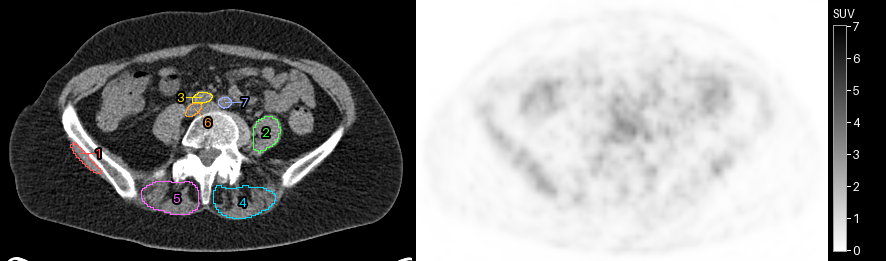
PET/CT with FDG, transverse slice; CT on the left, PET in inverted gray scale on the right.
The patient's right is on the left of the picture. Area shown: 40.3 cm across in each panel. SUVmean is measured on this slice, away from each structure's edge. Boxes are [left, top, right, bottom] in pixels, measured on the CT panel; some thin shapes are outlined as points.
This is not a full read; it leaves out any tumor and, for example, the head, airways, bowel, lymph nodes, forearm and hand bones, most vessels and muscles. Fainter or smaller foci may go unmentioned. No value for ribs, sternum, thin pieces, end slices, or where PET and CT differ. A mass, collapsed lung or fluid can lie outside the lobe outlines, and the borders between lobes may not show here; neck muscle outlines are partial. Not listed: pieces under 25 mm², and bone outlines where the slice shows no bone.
Lower abdomen, at the iliac crests.
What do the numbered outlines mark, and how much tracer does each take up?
1: right gluteus medius
2: left psoas, SUVmean 0.9
3: right iliac artery
4: left deep back muscles, SUVmean 0.6
5: right deep back muscles, SUVmean 0.7
6: right iliac vein
7: left common iliac artery
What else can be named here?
Left iliac vein: [201, 104, 216, 111]
Right psoas: [155, 105, 185, 143]; SUVmean 0.7
Left ilium: outline 339,125 343,127 342,135 325,157 291,186 282,186 282,174 287,168 320,147; SUVmean 1.2
Right ilium: outline 69,104 86,135 131,174 135,197 122,197 107,174 65,130 62,113; SUVmean 1.5
Sacrum: [158, 170, 163, 175]
Vertebra: [179, 113, 249, 203]; SUVmean 1.8